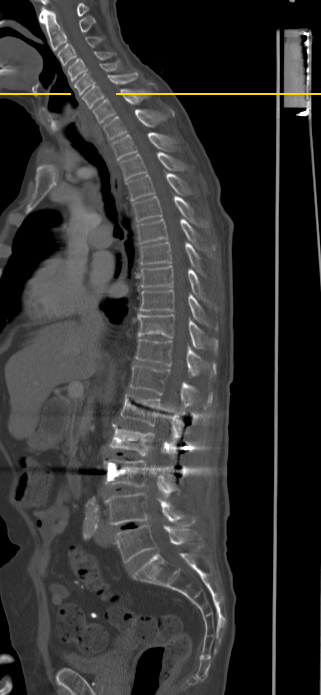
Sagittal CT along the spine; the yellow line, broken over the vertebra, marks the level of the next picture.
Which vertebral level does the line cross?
Level: C6.
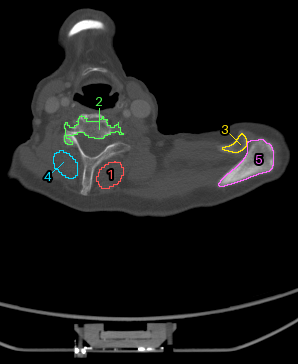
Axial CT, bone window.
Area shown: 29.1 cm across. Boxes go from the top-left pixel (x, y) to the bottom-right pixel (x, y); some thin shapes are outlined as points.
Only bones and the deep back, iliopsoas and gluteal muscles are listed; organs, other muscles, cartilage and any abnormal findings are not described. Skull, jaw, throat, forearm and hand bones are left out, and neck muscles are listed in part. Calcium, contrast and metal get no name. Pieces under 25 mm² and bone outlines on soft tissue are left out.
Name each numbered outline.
1: left paraspinal muscles (part)
2: C6
3: left clavicle
4: right paraspinal muscles (part)
5: left scapula
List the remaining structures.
Part of C5: (82, 113) to (101, 117)
Part of C7: outline (67, 136) (77, 139) (81, 151) (91, 158) (114, 142) (123, 142) (129, 145) (129, 149) (102, 160) (93, 169) (89, 191) (81, 194) (84, 162) (78, 145)